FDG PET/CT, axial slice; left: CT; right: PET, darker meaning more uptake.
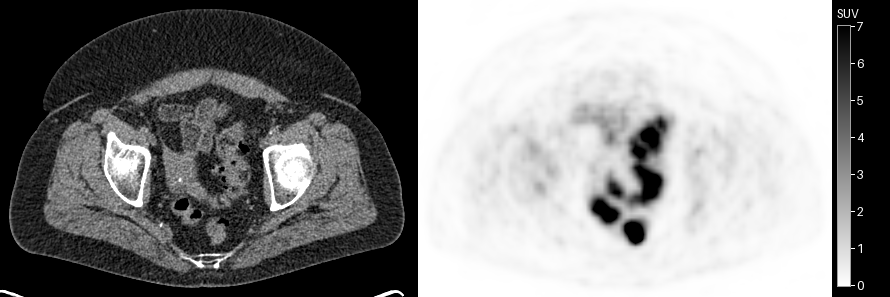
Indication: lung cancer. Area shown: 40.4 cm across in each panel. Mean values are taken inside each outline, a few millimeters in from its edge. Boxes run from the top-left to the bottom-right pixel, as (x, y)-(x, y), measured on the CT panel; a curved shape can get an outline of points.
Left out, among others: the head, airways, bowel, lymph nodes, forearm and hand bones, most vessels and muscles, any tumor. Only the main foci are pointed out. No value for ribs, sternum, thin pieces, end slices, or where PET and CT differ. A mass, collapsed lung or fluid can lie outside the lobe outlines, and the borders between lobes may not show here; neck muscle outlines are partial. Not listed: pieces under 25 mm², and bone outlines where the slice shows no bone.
Pelvic level.
| Structure | Location | Uptake |
|---|---|---|
| left external iliac or femoral artery | (269, 127)-(278, 135) | - |
| right external iliac or femoral artery | (140, 125)-(147, 132) | - |
| left external iliac or femoral vein | (260, 135)-(270, 144) | - |
| right external iliac or femoral vein | (146, 133)-(156, 144) | - |
| left gluteus maximus | outline (363, 198) (372, 207) (372, 217) (358, 228) (297, 244) (259, 263) (237, 264) (237, 256) (251, 242) (294, 222) (352, 207) | SUVmean about 0.3 |
| right gluteus maximus | outline (52, 193) (88, 212) (132, 224) (178, 256) (182, 261) (181, 268) (166, 268) (102, 238) (59, 228) (48, 217) (48, 201) | SUVmean about 0.4 |
| left gluteus medius | (320, 142)-(362, 211) | SUVmean about 0.6 |
| right gluteus medius | (52, 141)-(90, 204) | SUVmean about 0.7 |
| left gluteus minimus | (302, 142)-(335, 203) | SUVmean about 0.5 |
| right gluteus minimus | (82, 135)-(115, 197) | SUVmean about 0.7 |
| left iliopsoas | (273, 119)-(318, 143) | SUVmean about 0.7 |
| right iliopsoas | (102, 116)-(145, 144) | SUVmean about 0.8 |
| left ilium and acetabulum | (263, 144)-(312, 211) | SUVmean about 1.0 |
| right ilium and acetabulum | (105, 132)-(150, 206) | SUVmean about 1.4 |
| sacrum | (180, 253)-(230, 266) | - |
| left femur | (291, 162)-(305, 178) | - |
There is also increased uptake at (211, 116)-(248, 205), (173, 196)-(202, 224), (205, 219)-(227, 244) and (189, 179)-(205, 198) (brightest of these: peak over SUV 7, where the scale ends).